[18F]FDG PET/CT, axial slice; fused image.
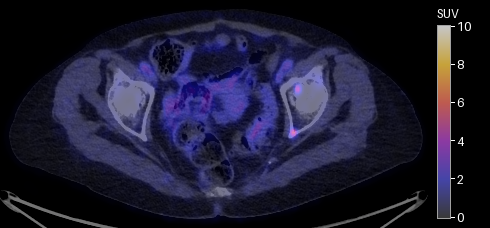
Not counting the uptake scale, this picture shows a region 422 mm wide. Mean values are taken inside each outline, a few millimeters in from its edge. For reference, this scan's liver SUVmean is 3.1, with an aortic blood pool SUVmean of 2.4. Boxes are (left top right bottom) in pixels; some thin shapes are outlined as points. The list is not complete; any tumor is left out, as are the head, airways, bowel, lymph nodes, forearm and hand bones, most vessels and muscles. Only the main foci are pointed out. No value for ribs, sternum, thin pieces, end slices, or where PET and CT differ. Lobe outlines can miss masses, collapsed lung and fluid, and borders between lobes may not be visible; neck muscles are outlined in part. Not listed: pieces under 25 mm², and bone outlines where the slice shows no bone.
Pelvic level.
Left external iliac or femoral artery: (282 59 293 68). The right external iliac or femoral artery is at (140 61 149 70). The left external iliac or femoral vein is at (275 68 284 81). Right external iliac or femoral vein: (148 70 156 81). Left gluteus maximus outline 358,130 363,130 365,140 362,148 354,154 313,167 276,188 255,194 245,191 252,178 303,151: SUVmean about 0.8. The right gluteus maximus is at outline 70,129 97,136 145,159 189,187 193,195 180,197 161,191 83,154 73,145, SUVmean about 0.8. Left gluteus medius (331 70 371 134): SUVmean about 0.8. Right gluteus medius (54 70 93 131): SUVmean about 0.8. Left gluteus minimus outline 337,66 346,73 345,99 328,124 315,128 334,91 334,69: SUVmean about 0.8. Right gluteus minimus, outline 92,69 97,71 98,91 117,126 104,120 84,95 86,80, SUVmean about 0.8. Left iliopsoas (288 51 325 76): SUVmean about 1.0. Right iliopsoas, (109 55 147 82), SUVmean about 1.0. The left ilium and acetabulum are at (280 66 327 137), SUVmean about 0.9. Right ilium and acetabulum, (108 69 153 140), SUVmean about 0.8. Coccyx or lowest sacrum at (208 187 230 195).